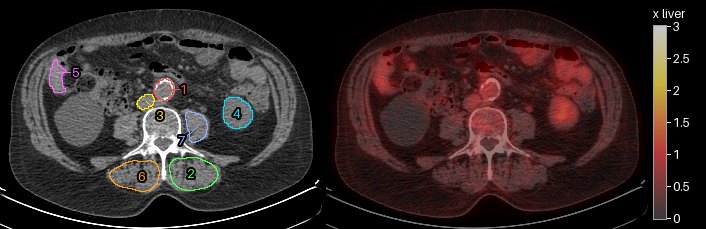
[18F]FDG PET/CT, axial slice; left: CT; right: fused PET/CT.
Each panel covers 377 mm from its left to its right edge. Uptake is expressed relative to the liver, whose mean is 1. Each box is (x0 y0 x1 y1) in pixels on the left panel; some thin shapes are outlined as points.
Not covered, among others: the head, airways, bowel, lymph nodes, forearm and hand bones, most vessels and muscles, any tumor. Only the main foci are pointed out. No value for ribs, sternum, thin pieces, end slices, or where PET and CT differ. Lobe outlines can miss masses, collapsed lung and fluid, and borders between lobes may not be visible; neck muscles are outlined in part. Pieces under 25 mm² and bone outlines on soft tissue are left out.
Abdomen.
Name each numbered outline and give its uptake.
1: aorta, mean uptake 0.8 times the liver's
2: left deep back muscles, mean uptake 0.3 times the liver's
3: inferior vena cava
4: left kidney, mean uptake 1.0 times the liver's
5: liver
6: right deep back muscles, mean uptake 0.3 times the liver's
7: left psoas, mean uptake 0.3 times the liver's
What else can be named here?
Right kidney: (72 120 98 137)
Right psoas: (115 113 136 143); mean uptake 0.3 times the liver's
Vertebra: outline 159,107 177,114 181,139 199,152 197,157 187,151 182,155 169,151 164,158 164,178 162,159 156,150 145,155 135,153 124,157 143,141 145,114; mean uptake 0.6 times the liver's